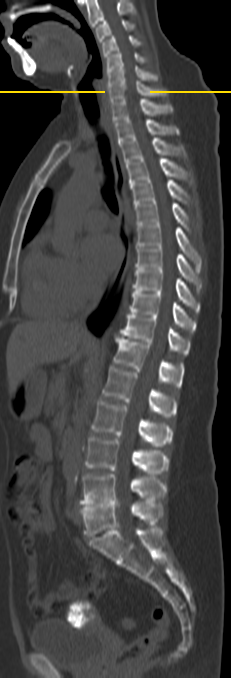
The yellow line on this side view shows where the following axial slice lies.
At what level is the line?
The line runs through the body of C7.
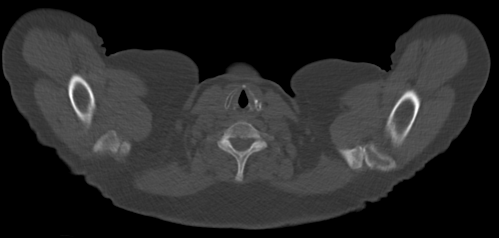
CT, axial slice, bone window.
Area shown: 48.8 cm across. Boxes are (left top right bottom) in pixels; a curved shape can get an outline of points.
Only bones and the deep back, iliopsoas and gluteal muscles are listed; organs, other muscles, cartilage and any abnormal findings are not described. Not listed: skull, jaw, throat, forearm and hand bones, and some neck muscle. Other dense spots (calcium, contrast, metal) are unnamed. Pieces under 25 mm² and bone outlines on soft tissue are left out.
Anatomy:
C7 vertebra: outline 238,121 248,122 258,132 273,136 273,140 260,136 267,146 248,155 240,180 235,178 238,172 235,156 221,149 216,141 208,140 208,136 228,129
Left clavicle: (339 146 363 168)
Right clavicle: (120 142 130 153)
Left humerus: (384 88 420 147)
Right humerus: (68 74 95 131)
Left scapula: (363 143 394 170)
Right scapula: (93 132 120 153)
Left deep back muscles (part): (249 155 274 177)
Right deep back muscles (part): (206 152 234 175)